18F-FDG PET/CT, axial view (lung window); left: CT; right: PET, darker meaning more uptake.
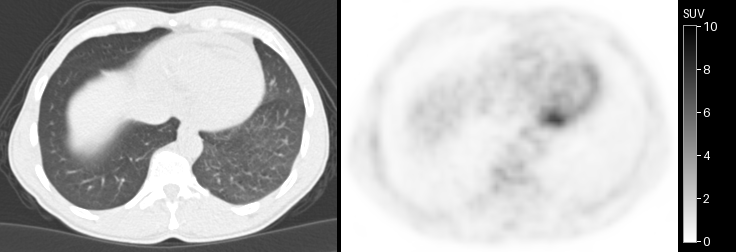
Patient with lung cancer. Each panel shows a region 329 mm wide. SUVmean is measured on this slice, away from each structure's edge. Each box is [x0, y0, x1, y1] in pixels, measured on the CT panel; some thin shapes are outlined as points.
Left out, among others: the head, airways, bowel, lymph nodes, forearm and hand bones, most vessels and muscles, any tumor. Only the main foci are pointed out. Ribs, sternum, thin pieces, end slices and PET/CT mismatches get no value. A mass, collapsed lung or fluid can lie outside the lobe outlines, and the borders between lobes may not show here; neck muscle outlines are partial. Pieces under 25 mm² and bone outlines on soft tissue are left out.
Lower chest and upper abdomen.
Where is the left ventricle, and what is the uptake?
At [212, 61, 257, 113]; SUVmean about 2.6.
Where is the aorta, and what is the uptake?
At [178, 134, 202, 158]; SUVmean about 1.5.
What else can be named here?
Inferior vena cava: [133, 102, 169, 123]; SUVmean about 1.1
Liver: [70, 73, 145, 141]; SUVmean about 1.6
Left lower lobe: [192, 98, 305, 204]; SUVmean about 0.6
Left deep back muscles: [178, 201, 231, 230]; SUVmean about 0.8
Right ribs: [35, 76, 46, 98] and [30, 122, 37, 144] and [35, 165, 48, 189] and [124, 182, 151, 208] and [70, 207, 97, 218]
Myocardium: outline 238,54 248,54 259,64 263,74 262,98 243,120 228,126 212,126 200,117 196,109 198,91; SUVmean about 3.3
Left ribs: [264, 34, 285, 57] and [303, 88, 312, 113] and [301, 131, 308, 155] and [277, 170, 296, 197] and [189, 178, 207, 195] and [233, 202, 259, 214]
Right lower lobe: [38, 67, 180, 209]; SUVmean about 0.5
Right deep back muscles: [110, 205, 168, 229]; SUVmean about 0.7
Left upper lobe: [253, 37, 302, 100]; SUVmean about 0.4
Right middle lobe: [59, 27, 169, 69]; SUVmean about 0.3
Right ventricle: [169, 48, 234, 90]; SUVmean about 1.7
Vertebrae (parts of two levels): [139, 152, 190, 208] and [167, 204, 176, 228]; SUVmean about 2.1